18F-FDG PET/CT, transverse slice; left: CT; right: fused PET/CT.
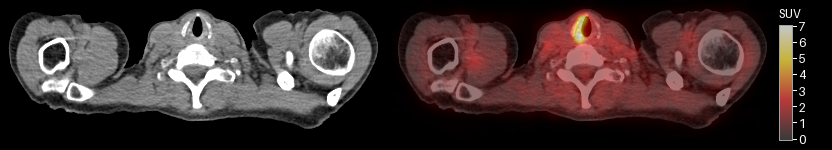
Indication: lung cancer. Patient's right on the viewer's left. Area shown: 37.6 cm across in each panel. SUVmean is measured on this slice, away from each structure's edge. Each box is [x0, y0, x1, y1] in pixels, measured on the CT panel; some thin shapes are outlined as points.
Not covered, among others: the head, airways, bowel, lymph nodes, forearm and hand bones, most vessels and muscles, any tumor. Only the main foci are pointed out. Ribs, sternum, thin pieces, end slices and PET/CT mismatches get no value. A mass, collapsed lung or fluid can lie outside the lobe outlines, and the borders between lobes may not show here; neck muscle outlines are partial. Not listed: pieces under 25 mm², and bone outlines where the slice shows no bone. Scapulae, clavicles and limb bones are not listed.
Level of the thoracic inlet.
[{"structure": "left paraspinal muscles", "location": "[202, 84, 229, 107]", "uptake": "mean SUV 1.5"}, {"structure": "right paraspinal muscles", "location": "[160, 82, 187, 104]", "uptake": "mean SUV 1.6"}, {"structure": "vertebrae (parts of two levels)", "location": "[175, 47, 216, 68] and [160, 59, 171, 66] and [209, 69, 234, 81] and outline 169,70 181,72 194,86 205,78 206,73 214,76 205,82 197,95 199,108 192,106 191,89 184,81 172,78 and [158, 73, 162, 78]", "uptake": "mean SUV 1.4"}]
There is a focus of increased uptake in the lower neck, near the midline, next to the spine (peak above the display maximum of SUV 7), at [183, 14, 199, 45].